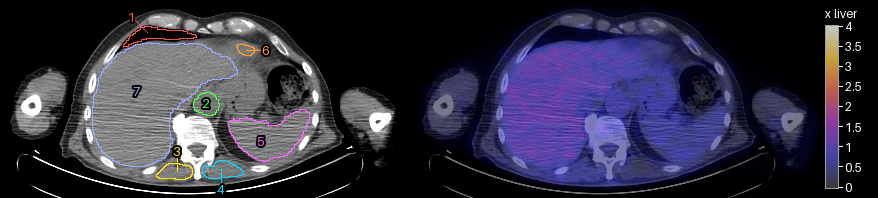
[18F]FDG PET/CT, axial view; CT on the left, PET fused with CT on the right.
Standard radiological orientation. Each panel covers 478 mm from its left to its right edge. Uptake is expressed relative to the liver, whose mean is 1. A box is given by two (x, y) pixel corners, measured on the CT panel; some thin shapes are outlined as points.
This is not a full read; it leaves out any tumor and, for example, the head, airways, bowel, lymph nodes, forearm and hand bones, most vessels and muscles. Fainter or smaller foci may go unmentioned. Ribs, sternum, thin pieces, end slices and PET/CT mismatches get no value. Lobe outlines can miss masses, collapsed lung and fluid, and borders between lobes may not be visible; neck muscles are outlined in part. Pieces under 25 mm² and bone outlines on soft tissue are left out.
Lower chest and upper abdomen.
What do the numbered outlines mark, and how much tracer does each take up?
1: right middle lobe
2: aorta, mean uptake 0.9 times the liver's
3: right deep back muscles, mean uptake 0.6 times the liver's
4: left deep back muscles, mean uptake 0.3 times the liver's
5: spleen, mean uptake 0.7 times the liver's
6: right ventricle
7: liver, mean uptake on this slice 1.0 times the whole liver's mean
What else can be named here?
Stomach: (217, 70)-(265, 119); mean uptake 0.7 times the liver's
Left humerus: (369, 112)-(390, 131); mean uptake 0.2 times the liver's
Right humerus: (22, 94)-(41, 115); mean uptake 0.2 times the liver's
Sternum: (199, 28)-(206, 31)
Vertebrae (parts of two levels): (176, 116)-(216, 164) and outline (205, 156) (210, 157) (210, 159) (201, 163) (199, 167) (200, 177) (195, 178) (194, 166) (191, 162) (184, 161) (182, 158) (203, 158)
Right ribs: (104, 46)-(117, 63) and (89, 75)-(95, 92) and (84, 107)-(89, 119) and (86, 129)-(92, 142) and (101, 157)-(114, 168) and (142, 167)-(155, 173)
Left ribs: (274, 41)-(288, 55) and (303, 63)-(311, 74) and (313, 92)-(317, 102) and (312, 114)-(317, 125) and (299, 137)-(308, 149) and (252, 166)-(267, 171)